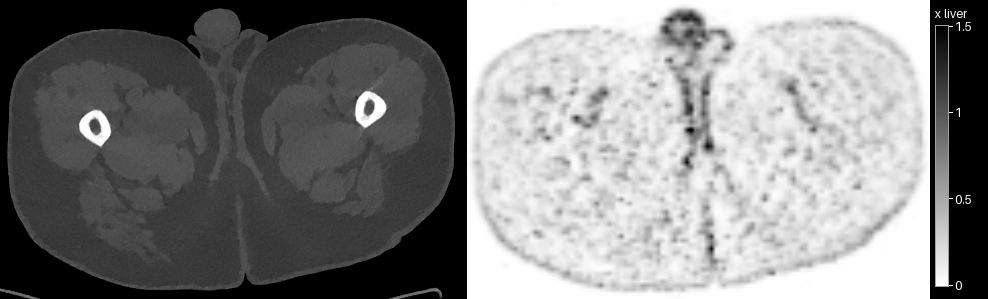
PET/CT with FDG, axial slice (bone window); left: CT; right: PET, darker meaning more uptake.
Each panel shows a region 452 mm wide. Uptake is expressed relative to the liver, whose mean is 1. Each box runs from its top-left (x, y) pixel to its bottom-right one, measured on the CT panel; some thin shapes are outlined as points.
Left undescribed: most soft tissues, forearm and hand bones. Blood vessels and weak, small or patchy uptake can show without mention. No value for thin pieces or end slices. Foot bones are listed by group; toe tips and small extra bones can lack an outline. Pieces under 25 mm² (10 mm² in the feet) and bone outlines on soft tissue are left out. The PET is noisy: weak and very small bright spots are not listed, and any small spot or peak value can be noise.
Thighs.
The left gluteus maximus is at (366, 185) to (375, 206). The right gluteus maximus is at (87, 180) to (141, 240), mean uptake 0.2 times the liver's. Left femur (356, 87) to (387, 126): mean uptake 0.2 times the liver's. The right femur is at (78, 107) to (110, 146), mean uptake 0.2 times the liver's.
There is a focus of increased uptake between the thighs (peak above 1.5 times the liver's mean, the top of the scale), at (218, 127) to (233, 138). A focus of increased uptake lies between the thighs, at (236, 137) to (246, 151); peak above 1.5 times the liver's mean, the top of the scale.